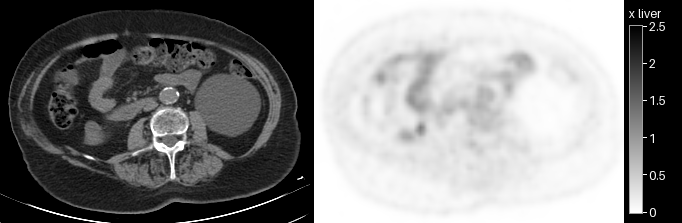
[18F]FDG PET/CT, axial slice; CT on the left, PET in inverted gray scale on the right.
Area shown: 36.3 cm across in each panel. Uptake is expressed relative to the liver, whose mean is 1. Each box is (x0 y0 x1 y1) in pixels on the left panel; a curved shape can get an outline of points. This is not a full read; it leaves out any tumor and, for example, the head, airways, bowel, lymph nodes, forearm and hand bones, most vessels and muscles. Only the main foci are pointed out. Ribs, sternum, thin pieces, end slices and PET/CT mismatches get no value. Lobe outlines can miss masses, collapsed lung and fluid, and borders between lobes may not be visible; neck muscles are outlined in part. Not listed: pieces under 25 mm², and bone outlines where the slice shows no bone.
Abdominal level.
Right kidney: (85 121 103 144). The aorta is at (159 86 177 103), about 0.7 x liver. IVC: (144 98 157 110). Left paraspinal muscles, (178 150 219 184), about 0.2 x liver. Right paraspinal muscles (117 157 167 187): about 0.2 x liver. The left psoas muscle is at (190 113 205 140), about 0.2 x liver. Right psoas muscle (128 121 143 148): about 0.3 x liver. The vertebra is at (150 109 187 136) and outline 184,139 187,142 174,154 173,178 170,177 171,166 165,152 152,147 133,154 148,147 154,141 171,148, about 0.6 x liver. The right rib is at (84 155 93 159).